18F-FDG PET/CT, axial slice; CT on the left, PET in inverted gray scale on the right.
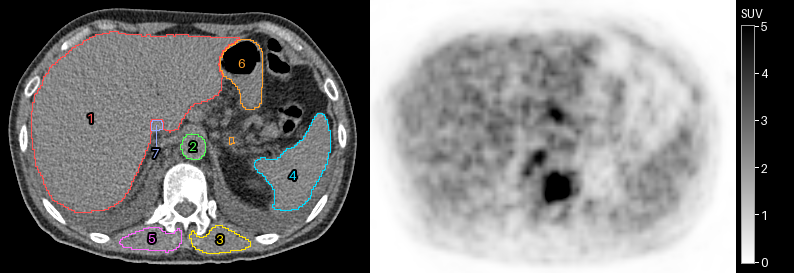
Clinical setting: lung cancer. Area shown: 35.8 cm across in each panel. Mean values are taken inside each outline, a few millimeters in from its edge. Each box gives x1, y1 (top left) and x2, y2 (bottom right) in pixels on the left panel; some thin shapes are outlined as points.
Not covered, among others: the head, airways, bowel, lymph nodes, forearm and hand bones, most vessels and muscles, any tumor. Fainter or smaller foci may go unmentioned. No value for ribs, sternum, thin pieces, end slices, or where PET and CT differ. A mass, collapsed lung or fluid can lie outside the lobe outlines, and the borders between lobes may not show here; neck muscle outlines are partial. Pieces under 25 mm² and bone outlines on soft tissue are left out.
The slice passes through the abdomen.
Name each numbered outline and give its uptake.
1: liver, SUVmean 2.2 away from the focus
2: aorta, SUVmean 2.7
3: left deep back muscles, SUVmean 0.8
4: spleen, SUVmean 2.1
5: right deep back muscles, SUVmean 0.6
6: stomach, SUVmean 1.1
7: inferior vena cava
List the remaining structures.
Vertebra: x1=160 y1=164 x2=209 y2=234; SUVmean 1.7 away from the focus
Right ribs: x1=25 y1=76 x2=39 y2=95 and x1=20 y1=125 x2=27 y2=149 and x1=43 y1=197 x2=64 y2=221 and x1=146 y1=206 x2=163 y2=223 and x1=89 y1=233 x2=107 y2=241
Left ribs: x1=325 y1=79 x2=336 y2=98 and x1=339 y1=124 x2=345 y2=146 and x1=308 y1=194 x2=327 y2=220 and x1=208 y1=201 x2=215 y2=217 and x1=257 y1=234 x2=278 y2=243
There is a focus of increased uptake in the spine (peak above SUV 5, the top of the scale), at x1=174 y1=171 x2=201 y2=202. A focus of increased uptake lies at the edge of the liver, at x1=179 y1=107 x2=193 y2=121; peak above SUV 5, the top of the scale.
Further areas of uptake in the abdomen or pelvis: x1=163 y1=151 x2=174 y2=163; peak above SUV 5, the top of the scale.